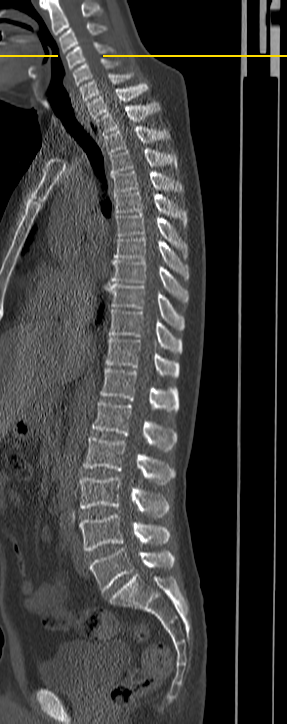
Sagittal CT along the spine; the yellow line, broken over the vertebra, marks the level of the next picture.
The line runs through the body of C4.
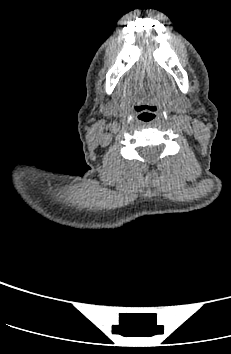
Transverse CT slice, soft-tissue window.
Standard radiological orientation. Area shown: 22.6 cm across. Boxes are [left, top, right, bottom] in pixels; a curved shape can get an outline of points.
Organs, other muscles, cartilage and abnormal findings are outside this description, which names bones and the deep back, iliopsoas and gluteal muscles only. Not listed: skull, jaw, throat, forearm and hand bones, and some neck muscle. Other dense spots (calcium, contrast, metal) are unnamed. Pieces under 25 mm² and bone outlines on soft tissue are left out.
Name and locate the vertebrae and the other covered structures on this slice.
C4 vertebra: [120, 127, 176, 159] and [162, 141, 178, 156].